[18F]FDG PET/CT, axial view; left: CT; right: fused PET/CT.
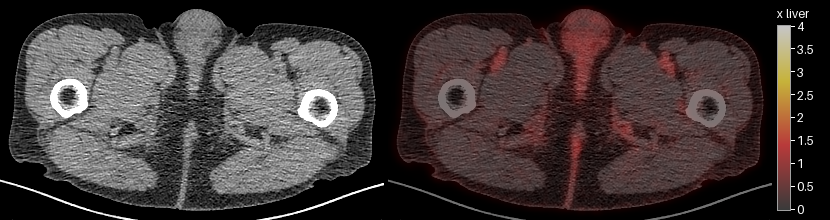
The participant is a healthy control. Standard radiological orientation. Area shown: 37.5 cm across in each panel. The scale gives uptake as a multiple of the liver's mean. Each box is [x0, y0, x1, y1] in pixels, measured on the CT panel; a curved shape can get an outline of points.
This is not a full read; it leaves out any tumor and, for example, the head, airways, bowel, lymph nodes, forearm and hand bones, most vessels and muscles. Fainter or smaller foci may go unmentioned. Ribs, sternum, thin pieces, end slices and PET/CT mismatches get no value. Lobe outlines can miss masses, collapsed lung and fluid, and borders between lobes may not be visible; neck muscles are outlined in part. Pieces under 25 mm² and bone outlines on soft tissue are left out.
Level of the upper thighs, below the pelvic bones.
[{"structure": "left gluteus maximus", "location": "[213, 138, 334, 192]", "uptake": "mean uptake 0.2 times the liver's"}, {"structure": "right gluteus maximus", "location": "[45, 128, 152, 187]", "uptake": "mean uptake 0.2 times the liver's"}, {"structure": "left femur", "location": "[298, 88, 337, 127]", "uptake": "mean uptake 0.1 times the liver's"}, {"structure": "right femur", "location": "[50, 78, 87, 117]", "uptake": "mean uptake 0.1 times the liver's"}]